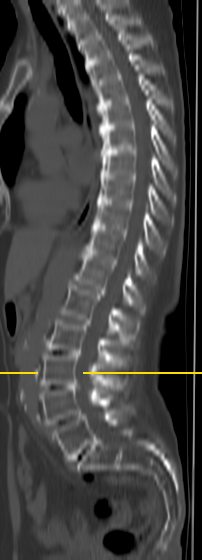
Sagittal CT along the spine; the yellow line, broken over the vertebra, marks the level of the next picture.
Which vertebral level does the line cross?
The line crosses the L3 vertebral body.
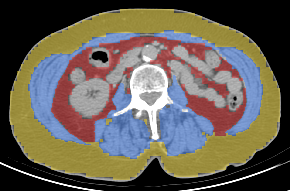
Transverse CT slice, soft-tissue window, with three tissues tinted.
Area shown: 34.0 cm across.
Cross-sectional areas at the third lumbar vertebra:
Blue: skeletal muscle, 128 cm²
Red: visceral fat, 76 cm²
Yellow: subcutaneous fat, 194 cm²